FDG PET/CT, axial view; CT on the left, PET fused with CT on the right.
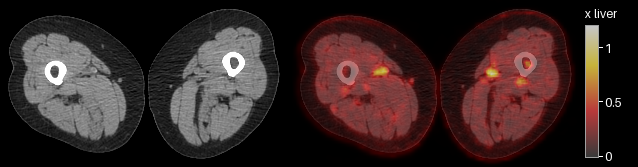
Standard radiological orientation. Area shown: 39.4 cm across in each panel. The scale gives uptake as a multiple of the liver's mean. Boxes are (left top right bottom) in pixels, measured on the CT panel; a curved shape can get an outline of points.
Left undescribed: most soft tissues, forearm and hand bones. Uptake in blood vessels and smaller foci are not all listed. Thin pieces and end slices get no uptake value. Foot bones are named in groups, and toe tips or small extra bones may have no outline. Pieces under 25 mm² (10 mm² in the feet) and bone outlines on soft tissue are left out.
Thighs.
The left femur is at (222 52 244 76), mean uptake 0.3 times the liver's. The right femur is at (45 60 66 84), mean uptake 0.2 times the liver's.